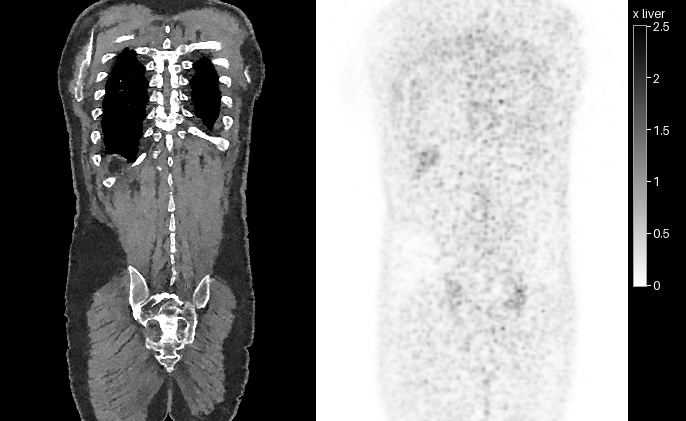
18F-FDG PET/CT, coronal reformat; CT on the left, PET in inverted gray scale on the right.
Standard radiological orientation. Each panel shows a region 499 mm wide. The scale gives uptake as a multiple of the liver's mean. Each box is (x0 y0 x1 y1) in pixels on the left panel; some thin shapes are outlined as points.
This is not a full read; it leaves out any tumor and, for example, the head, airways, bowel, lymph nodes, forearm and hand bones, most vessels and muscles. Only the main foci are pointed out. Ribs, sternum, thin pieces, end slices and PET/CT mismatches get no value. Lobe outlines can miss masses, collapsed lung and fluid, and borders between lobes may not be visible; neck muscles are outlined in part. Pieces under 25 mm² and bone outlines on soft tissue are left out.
The plane lies in the back part of the trunk.
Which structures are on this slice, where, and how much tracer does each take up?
| Structure | Location | Uptake |
|---|---|---|
| left lower lobe | (190 56 220 126) | mean uptake 0.3 times the liver's |
| right lower lobe | (101 61 146 159) | mean uptake 0.3 times the liver's |
| right upper lobe | (113 49 135 66) | - |
| left deep back muscles | (172 137 220 296) and (169 22 192 48) | mean uptake 0.3 times the liver's |
| right deep back muscles | (115 141 168 293) and (143 21 164 48) | mean uptake 0.3 times the liver's |
| left gluteus maximus | (180 284 231 410) | mean uptake 0.2 times the liver's |
| right gluteus maximus | (89 281 158 420) | mean uptake 0.2 times the liver's |
| right gluteus medius | (121 272 126 283) | - |
| left ilium | (193 275 209 308) | mean uptake 0.7 times the liver's |
| right ilium | (129 266 147 314) | mean uptake 0.5 times the liver's |
| sacrum and coccyx | (136 292 196 371) | mean uptake 0.3 times the liver's |
| right scapula | outline 90,42 89,63 82,67 80,74 81,96 77,99 75,87 77,85 77,77 79,76 79,67 82,60 86,58 | - |
| vertebrae (parts of 15 levels) | (166 25 168 31) and (163 39 168 48) and (147 45 185 63) and (155 61 162 74) and (169 62 180 76) and (157 75 162 86) and (171 75 178 88) and (157 91 162 104) and (169 91 180 111) and (155 106 182 130) and (178 131 184 138) and (153 134 160 140) and (166 135 171 149) and (153 151 158 156) and (168 157 171 166) and (168 175 171 185) and (168 192 173 211) and (169 215 174 230) and (169 234 174 251) and (169 255 173 264) and (171 269 175 275) | mean uptake 0.5 times the liver's |
| right ribs | (116 35 132 41) and (135 46 148 53) and (102 54 114 63) and (146 60 153 68) and (96 72 106 80) and (149 76 155 85) and (94 90 104 99) and (149 90 155 100) and (92 109 100 119) and (147 109 153 116) and (144 127 151 136) and (91 131 99 143) and (132 152 144 165) and (93 155 99 165) and (103 179 114 186) | - |
| left ribs | (187 41 220 50) and (213 57 227 68) and (182 60 192 66) and (180 75 187 84) and (219 76 229 86) and (180 90 187 99) and (221 96 231 106) and (182 107 192 115) and (222 116 231 129) and outline 191,126 198,127 201,131 204,131 206,136 221,137 226,140 228,144 226,148 223,150 216,148 218,146 211,140 190,133 188,130 | - |